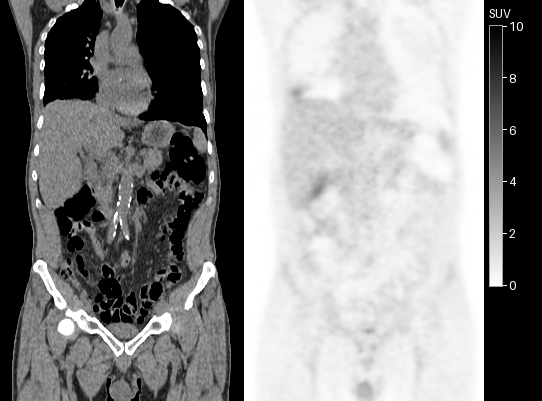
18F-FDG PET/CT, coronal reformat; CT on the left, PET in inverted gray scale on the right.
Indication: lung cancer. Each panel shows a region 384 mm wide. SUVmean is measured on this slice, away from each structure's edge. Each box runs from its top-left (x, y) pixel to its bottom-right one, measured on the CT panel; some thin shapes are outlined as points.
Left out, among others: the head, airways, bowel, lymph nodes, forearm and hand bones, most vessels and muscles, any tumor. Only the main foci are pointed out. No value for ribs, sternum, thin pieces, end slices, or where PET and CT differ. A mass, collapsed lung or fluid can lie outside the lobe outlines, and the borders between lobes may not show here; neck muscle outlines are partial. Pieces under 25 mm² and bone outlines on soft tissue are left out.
The plane lies in the middle of the trunk.
On this slice:
Urinary bladder: (108, 324) to (137, 336); peak SUV 3.2 in this picture
Liver: (37, 101) to (139, 209); SUVmean 2.0 outside the focus
Right lower lobe: outline (81, 92) (85, 92) (86, 94) (94, 92) (94, 95) (86, 100) (82, 98) (53, 98) (44, 104) (45, 99) (54, 97) (57, 94) (61, 96) (62, 94) (80, 94)
Right middle lobe: (44, 60) to (96, 95); SUVmean 0.5, well below the liver
Left upper lobe: (150, 15) to (202, 115); SUVmean 0.5, well below the liver
Right upper lobe: (44, 0) to (101, 61); SUVmean 0.5, well below the liver
Pancreas: (142, 148) to (161, 170); SUVmean 1.7, similar to the liver
Spleen: (193, 127) to (205, 151); SUVmean 1.9, similar to the liver
Stomach: (142, 120) to (174, 147); SUVmean 1.6, below the liver
Myocardium: outline (144, 88) (148, 88) (152, 96) (147, 110) (136, 115) (129, 115) (118, 110) (118, 101) (125, 109) (139, 109) (145, 100)
Left atrium: (104, 69) to (141, 98); SUVmean 1.4, below the liver
Right atrium: (97, 84) to (114, 106); SUVmean 1.7, similar to the liver
Left ventricle: (119, 88) to (144, 108); SUVmean 1.7, similar to the liver
Aorta: (115, 167) to (132, 220) and (111, 26) to (131, 50); SUVmean 1.6, below the liver
Left common iliac artery: (120, 219) to (128, 239)
Left external iliac artery: (158, 298) to (165, 304)
Right common iliac artery: (107, 217) to (118, 241)
Right external iliac artery: (81, 290) to (85, 301)
Left external iliac or femoral vein: (155, 304) to (162, 314)
Right external iliac or femoral vein: (85, 302) to (90, 310)
Inferior vena cava: (99, 165) to (110, 190) and (96, 97) to (108, 111)
Portal and splenic vein: (84, 146) to (92, 155)
Pulmonary artery: (109, 47) to (139, 65); SUVmean 1.6, below the liver
Left gluteus minimus: (207, 279) to (210, 284)
Right gluteus minimus: (36, 277) to (45, 303)
Left iliopsoas: (166, 272) to (200, 321) and (180, 326) to (197, 353); SUVmean 0.7
Right iliopsoas: (52, 275) to (82, 308) and (48, 335) to (66, 355); SUVmean 0.8
Left acetabulum and pubic bone: outline (166, 311) (171, 317) (168, 329) (160, 333) (147, 334) (131, 355) (128, 355) (125, 349) (126, 343) (139, 334) (154, 315) (158, 317); SUVmean 1.5
Left ilium: outline (206, 260) (209, 260) (214, 266) (214, 273) (208, 277) (204, 286) (194, 294) (190, 306) (185, 308) (189, 294) (200, 280) (203, 262); SUVmean 1.4
Right ilium, acetabulum and pubic bone: outline (38, 259) (45, 262) (45, 269) (53, 286) (59, 292) (63, 301) (66, 302) (67, 308) (71, 311) (82, 309) (89, 317) (94, 317) (98, 320) (106, 331) (121, 343) (121, 353) (115, 355) (114, 350) (111, 349) (100, 334) (83, 331) (76, 319) (65, 314) (66, 306) (59, 308) (54, 303) (54, 298) (46, 288) (41, 275) (34, 271) (34, 262); SUVmean 1.5
Right femur: (57, 317) to (73, 336)
Right ribs: (65, 0) to (83, 10) and (48, 19) to (55, 27) and (41, 34) to (45, 40) and (39, 47) to (43, 53) and (40, 60) to (44, 70) and (40, 84) to (43, 98) and (37, 116) to (42, 126) and (34, 144) to (37, 155) and (32, 171) to (36, 179) and (36, 199) to (39, 205)
Left ribs: (159, 0) to (172, 5) and (181, 11) to (188, 18) and (194, 26) to (200, 35) and (197, 41) to (202, 48) and (200, 58) to (202, 68) and (201, 81) to (205, 95) and (203, 111) to (208, 121) and (208, 141) to (210, 153) and (209, 171) to (212, 181)
A focus of increased uptake lies over the liver, at (69, 184) to (77, 196); peak SUV 4.9 in this picture. A focus of increased uptake lies in the right lung field, in or next to the right lower lobe, at (47, 88) to (57, 95); peak SUV 3.6 in this picture.